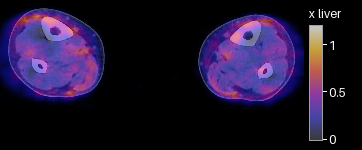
18F-FDG PET/CT, axial slice; fused image.
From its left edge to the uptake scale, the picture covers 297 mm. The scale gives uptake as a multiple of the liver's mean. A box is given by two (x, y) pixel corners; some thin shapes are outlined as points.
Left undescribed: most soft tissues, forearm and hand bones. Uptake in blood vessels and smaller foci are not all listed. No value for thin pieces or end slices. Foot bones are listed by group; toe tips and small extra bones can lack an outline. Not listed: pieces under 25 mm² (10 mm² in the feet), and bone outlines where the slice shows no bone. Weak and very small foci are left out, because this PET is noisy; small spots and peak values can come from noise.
The slice passes through the lower legs.
On this slice:
Left fibula: (258, 62)-(272, 78)
Right fibula: (32, 58)-(47, 72)
Left tibia: (230, 21)-(262, 46); mean uptake 0.3 times the liver's
Right tibia: (41, 16)-(73, 41); mean uptake 0.4 times the liver's